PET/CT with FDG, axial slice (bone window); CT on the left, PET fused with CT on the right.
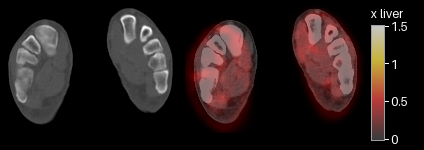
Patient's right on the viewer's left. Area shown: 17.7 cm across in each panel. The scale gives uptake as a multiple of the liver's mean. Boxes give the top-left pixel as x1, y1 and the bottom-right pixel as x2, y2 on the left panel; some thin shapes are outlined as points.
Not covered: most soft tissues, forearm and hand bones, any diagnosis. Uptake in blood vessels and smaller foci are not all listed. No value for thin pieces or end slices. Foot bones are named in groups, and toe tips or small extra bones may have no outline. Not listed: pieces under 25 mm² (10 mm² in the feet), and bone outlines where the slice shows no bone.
The slice passes through the ankles or feet.
[{"structure": "left metatarsal bones", "location": "x1=120 y1=14 x2=167 y2=93", "uptake": "mean uptake 0.2 times the liver's"}, {"structure": "right tarsal and metatarsal bones", "location": "x1=14 y1=24 x2=57 y2=101", "uptake": "mean uptake 0.2 times the liver's"}]